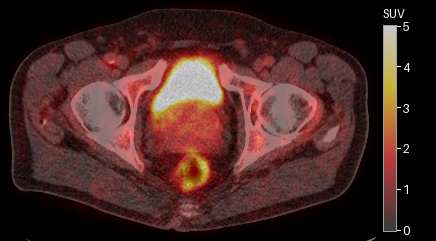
[18F]FDG PET/CT, transverse slice; PET fused with CT.
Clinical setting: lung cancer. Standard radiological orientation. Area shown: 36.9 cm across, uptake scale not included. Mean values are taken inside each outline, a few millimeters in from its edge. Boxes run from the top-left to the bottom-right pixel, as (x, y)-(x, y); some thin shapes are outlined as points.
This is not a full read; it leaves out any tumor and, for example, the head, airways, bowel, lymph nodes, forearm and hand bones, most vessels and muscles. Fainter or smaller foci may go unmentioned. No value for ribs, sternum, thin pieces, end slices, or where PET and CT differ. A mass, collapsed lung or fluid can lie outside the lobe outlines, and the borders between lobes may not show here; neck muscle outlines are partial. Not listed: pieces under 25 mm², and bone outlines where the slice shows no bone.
The slice passes through the pelvis.
Outlined structures:
- Urinary bladder: (154, 58)-(222, 110); peak over SUV 5, where the scale ends
- Left femoral artery: (264, 56)-(274, 66)
- Right femoral artery: (104, 53)-(115, 63)
- Left femoral vein: (253, 59)-(264, 70)
- Right femoral vein: (116, 54)-(127, 67)
- Left gluteus maximus: (213, 147)-(343, 216); SUVmean about 0.5
- Right gluteus maximus: outline (36, 139) (59, 150) (92, 159) (151, 191) (160, 204) (157, 212) (142, 212) (81, 187) (47, 180) (35, 169) (31, 147); SUVmean about 0.4
- Right gluteus medius: (24, 85)-(50, 135); SUVmean about 0.7
- Right gluteus minimus: (47, 90)-(57, 124)
- Left iliopsoas: (268, 57)-(303, 81); SUVmean about 0.7
- Right iliopsoas: (78, 56)-(109, 76); SUVmean about 0.6
- Left hip bone around the acetabulum: outline (217, 64) (225, 64) (237, 75) (270, 84) (261, 97) (251, 102) (251, 118) (264, 122) (277, 133) (291, 135) (288, 143) (260, 155) (241, 172) (236, 172) (236, 164) (245, 148) (246, 138) (242, 99) (238, 92) (222, 86); SUVmean about 1.2
- Right hip bone around the acetabulum: outline (160, 59) (167, 63) (161, 80) (155, 88) (143, 92) (136, 102) (132, 141) (136, 157) (141, 162) (141, 169) (136, 169) (88, 135) (110, 129) (130, 111) (127, 96) (117, 91) (113, 82) (141, 75); SUVmean about 1.2
- Coccyx or lowest sacrum: (182, 204)-(195, 215)
- Left femur: (257, 83)-(317, 139) and (321, 126)-(338, 142); SUVmean about 0.6
- Right femur: (70, 82)-(124, 135); SUVmean about 0.4